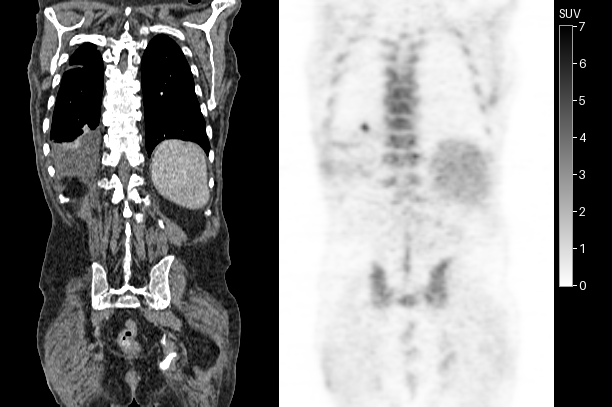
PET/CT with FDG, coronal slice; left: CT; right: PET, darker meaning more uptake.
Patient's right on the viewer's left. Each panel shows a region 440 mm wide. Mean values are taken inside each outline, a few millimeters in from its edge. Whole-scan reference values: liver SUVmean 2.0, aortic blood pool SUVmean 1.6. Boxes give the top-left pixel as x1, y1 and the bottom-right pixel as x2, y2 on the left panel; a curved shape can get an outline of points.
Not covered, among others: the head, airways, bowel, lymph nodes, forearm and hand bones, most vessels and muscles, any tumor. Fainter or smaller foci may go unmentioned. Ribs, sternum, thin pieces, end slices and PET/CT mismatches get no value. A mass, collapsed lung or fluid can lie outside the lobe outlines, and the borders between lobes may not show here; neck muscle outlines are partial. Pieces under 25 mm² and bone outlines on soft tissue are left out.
The plane lies in the back part of the trunk.
[{"structure": "lower lobe of the left lung", "location": "x1=141 y1=36 x2=208 y2=155"}, {"structure": "lower lobe of the right lung", "location": "x1=50 y1=58 x2=102 y2=142"}, {"structure": "upper lobe of the right lung", "location": "x1=68 y1=45 x2=99 y2=67", "uptake": "mean SUV 0.4, well below the liver"}, {"structure": "spleen", "location": "x1=152 y1=141 x2=207 y2=207"}, {"structure": "left paraspinal muscles", "location": "x1=132 y1=206 x2=164 y2=284 and x1=129 y1=13 x2=148 y2=38", "uptake": "mean SUV 0.7"}, {"structure": "right paraspinal muscles", "location": "x1=86 y1=197 x2=123 y2=286 and x1=103 y1=13 x2=123 y2=38", "uptake": "mean SUV 0.6"}, {"structure": "left gluteus maximus", "location": "x1=185 y1=289 x2=225 y2=350 and x1=175 y1=356 x2=223 y2=406", "uptake": "mean SUV 0.6"}, {"structure": "right gluteus maximus", "location": "x1=46 y1=276 x2=102 y2=406", "uptake": "mean SUV 0.6"}, {"structure": "left gluteus medius", "location": "x1=170 y1=261 x2=188 y2=297", "uptake": "mean SUV 0.7"}, {"structure": "left iliac bone", "location": "x1=149 y1=255 x2=172 y2=308", "uptake": "mean SUV 2.8"}, {"structure": "left ischium", "location": "x1=160 y1=353 x2=174 y2=368"}, {"structure": "left pelvic bone", "location": "x1=161 y1=338 x2=164 y2=342"}, {"structure": "right iliac bone", "location": "x1=91 y1=263 x2=106 y2=307", "uptake": "mean SUV 2.8"}, {"structure": "sacrum", "location": "x1=98 y1=278 x2=156 y2=308", "uptake": "mean SUV 2.6"}, {"structure": "left scapula", "location": "outline 213,0 233,0 233,3 219,11 208,32 212,49 212,95 214,99 214,106 209,110 207,101 212,91 210,45 204,33 198,35 180,26 187,23 204,23 212,12", "uptake": "mean SUV 0.8"}, {"structure": "right scapula", "location": "outline 46,8 52,9 57,22 62,26 73,26 82,19 84,23 62,32 58,59 53,72 51,72 51,60 57,52 59,38 54,24 46,18", "uptake": "mean SUV 1.0"}, {"structure": "vertebrae (parts of 16 levels)", "location": "x1=126 y1=8 x2=129 y2=16 and x1=124 y1=23 x2=127 y2=29 and x1=140 y1=28 x2=147 y2=35 and x1=120 y1=32 x2=130 y2=42 and x1=105 y1=38 x2=139 y2=53 and x1=112 y1=53 x2=119 y2=63 and x1=128 y1=53 x2=132 y2=68 and x1=110 y1=71 x2=134 y2=85 and x1=109 y1=88 x2=134 y2=100 and x1=107 y1=103 x2=136 y2=115 and x1=109 y1=118 x2=137 y2=132 and x1=109 y1=135 x2=137 y2=149 and x1=109 y1=152 x2=118 y2=164 and x1=126 y1=152 x2=137 y2=164 and x1=98 y1=174 x2=123 y2=200 and x1=127 y1=174 x2=142 y2=198 and x1=133 y1=189 x2=139 y2=202 and x1=112 y1=191 x2=116 y2=202 and x1=144 y1=195 x2=150 y2=203 and x1=124 y1=203 x2=130 y2=217 and x1=137 y1=214 x2=141 y2=220 and x1=159 y1=219 x2=162 y2=226 and x1=126 y1=223 x2=129 y2=241 and x1=124 y1=244 x2=130 y2=260 and x1=124 y1=261 x2=129 y2=273", "uptake": "mean SUV 3.2"}, {"structure": "right ribs", "location": "x1=70 y1=34 x2=105 y2=46 and x1=102 y1=49 x2=111 y2=63 and x1=59 y1=54 x2=67 y2=65 and x1=105 y1=66 x2=111 y2=76 and x1=53 y1=75 x2=59 y2=87 and x1=48 y1=96 x2=53 y2=108 and x1=44 y1=118 x2=47 y2=132 and x1=104 y1=135 x2=106 y2=143 and x1=44 y1=144 x2=48 y2=153 and x1=102 y1=152 x2=108 y2=164 and x1=48 y1=165 x2=53 y2=175 and x1=60 y1=193 x2=68 y2=202"}, {"structure": "left ribs", "location": "x1=151 y1=26 x2=183 y2=38 and x1=140 y1=39 x2=145 y2=48 and x1=182 y1=47 x2=190 y2=55 and x1=134 y1=54 x2=139 y2=63 and x1=190 y1=66 x2=197 y2=76 and x1=132 y1=68 x2=136 y2=76 and x1=195 y1=84 x2=200 y2=95 and x1=201 y1=103 x2=205 y2=115 and x1=206 y1=126 x2=211 y2=138 and x1=208 y1=150 x2=212 y2=160 and x1=140 y1=156 x2=142 y2=162 and x1=209 y1=176 x2=212 y2=187 and x1=204 y1=210 x2=209 y2=213"}]
A focus of increased uptake lies in the right lung field, in or next to the lower lobe of the right lung, at x1=82 y1=124 x2=89 y2=130; SUV up to 4.5 here.